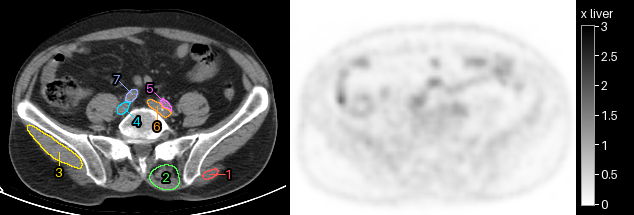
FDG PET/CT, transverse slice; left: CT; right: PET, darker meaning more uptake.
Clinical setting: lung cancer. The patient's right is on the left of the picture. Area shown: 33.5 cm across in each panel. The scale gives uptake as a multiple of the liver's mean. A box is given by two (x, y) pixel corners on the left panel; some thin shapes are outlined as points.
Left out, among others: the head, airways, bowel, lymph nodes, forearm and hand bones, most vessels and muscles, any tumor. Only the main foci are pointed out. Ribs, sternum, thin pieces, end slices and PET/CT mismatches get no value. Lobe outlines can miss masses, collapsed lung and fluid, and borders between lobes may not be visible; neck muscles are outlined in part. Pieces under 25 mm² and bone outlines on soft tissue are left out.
The slice passes through the pelvis.
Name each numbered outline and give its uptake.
1: left gluteus maximus
2: left deep back muscles, mean uptake 0.4 times the liver's
3: right gluteus medius, mean uptake 0.4 times the liver's
4: right iliac vein
5: left iliac artery
6: left iliac vein
7: right iliac artery
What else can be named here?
Right deep back muscles: (108, 162)-(138, 189); mean uptake 0.4 times the liver's
Right gluteus maximus: (68, 171)-(85, 183)
Left gluteus medius: outline (259, 115) (262, 116) (260, 126) (241, 146) (222, 160) (211, 165) (206, 164) (208, 156) (220, 144); mean uptake 0.3 times the liver's
Left psoas: (178, 93)-(207, 125); mean uptake 0.3 times the liver's
Left iliacus: (204, 111)-(236, 132)
Right psoas: (87, 95)-(117, 123); mean uptake 0.4 times the liver's
Right iliacus: (62, 126)-(77, 131)
Left ilium: outline (258, 87) (266, 92) (266, 107) (218, 142) (203, 158) (199, 174) (189, 184) (186, 183) (184, 168) (199, 135) (212, 133) (226, 125); mean uptake 0.4 times the liver's
Right ilium: outline (22, 102) (30, 103) (61, 129) (86, 136) (104, 171) (105, 180) (102, 185) (97, 184) (87, 174) (84, 161) (72, 148) (20, 116) (17, 107); mean uptake 0.5 times the liver's
Sacrum: (89, 136)-(129, 158) and (157, 135)-(196, 157); mean uptake 0.5 times the liver's
Vertebra: (119, 109)-(168, 138) and (159, 156)-(166, 159) and (140, 159)-(144, 168); mean uptake 0.7 times the liver's